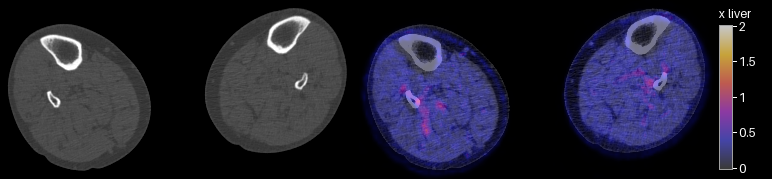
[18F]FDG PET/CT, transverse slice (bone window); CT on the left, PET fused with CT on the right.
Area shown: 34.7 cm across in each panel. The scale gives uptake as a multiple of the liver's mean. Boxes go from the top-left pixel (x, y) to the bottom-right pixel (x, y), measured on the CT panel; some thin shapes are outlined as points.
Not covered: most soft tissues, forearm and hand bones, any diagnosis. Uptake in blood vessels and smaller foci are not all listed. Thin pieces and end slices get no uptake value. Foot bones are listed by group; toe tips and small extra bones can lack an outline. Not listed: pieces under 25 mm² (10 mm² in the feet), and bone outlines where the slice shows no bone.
The slice passes through the lower legs.
Left fibula at (294, 73) to (307, 90). Right fibula at (46, 90) to (60, 107). The left tibia is at (266, 15) to (310, 54), mean uptake 0.1 times the liver's. Right tibia, (39, 34) to (82, 71), mean uptake 0.1 times the liver's.